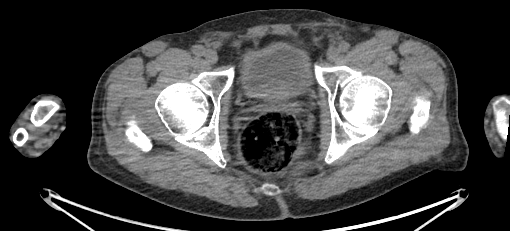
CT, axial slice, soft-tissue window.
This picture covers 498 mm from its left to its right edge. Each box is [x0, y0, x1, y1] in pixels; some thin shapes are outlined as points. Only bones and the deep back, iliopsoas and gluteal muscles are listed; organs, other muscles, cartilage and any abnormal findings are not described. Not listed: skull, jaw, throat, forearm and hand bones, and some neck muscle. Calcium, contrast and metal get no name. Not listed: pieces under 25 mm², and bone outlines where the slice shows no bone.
Pelvic level.
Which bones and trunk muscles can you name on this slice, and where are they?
Labeled structures:
Left pelvic bone around the acetabulum: outline 317,66 345,66 358,72 341,95 340,109 351,121 377,128 372,136 351,145 329,163 325,158 332,136 332,120 328,93 315,75
Right pelvic bone around the acetabulum: [176, 69, 233, 166]
Coccyx or lowest sacrum: [260, 184, 279, 194]
Left femur: [340, 75, 392, 129] and [411, 96, 429, 132]
Right femur: [155, 82, 207, 135] and [126, 119, 149, 150]
Left gluteus maximus: outline 436,123 444,127 446,140 435,153 326,197 308,198 300,194 298,186 301,182 363,158
Right gluteus maximus: outline 114,142 143,155 181,157 201,168 233,178 245,186 251,202 243,206 232,205 196,192 151,182 113,155 111,147
Right gluteus medius: [104, 84, 128, 137]
Left gluteus minimus: [404, 63, 412, 85]
Right gluteus minimus: [128, 113, 132, 122]
Left iliopsoas muscle: [342, 38, 388, 69]
Right iliopsoas muscle: [157, 49, 200, 73]